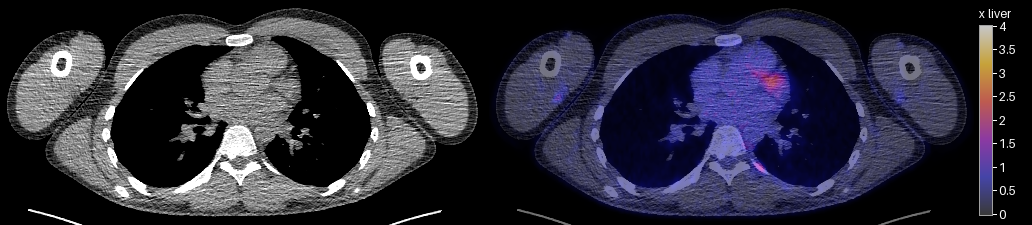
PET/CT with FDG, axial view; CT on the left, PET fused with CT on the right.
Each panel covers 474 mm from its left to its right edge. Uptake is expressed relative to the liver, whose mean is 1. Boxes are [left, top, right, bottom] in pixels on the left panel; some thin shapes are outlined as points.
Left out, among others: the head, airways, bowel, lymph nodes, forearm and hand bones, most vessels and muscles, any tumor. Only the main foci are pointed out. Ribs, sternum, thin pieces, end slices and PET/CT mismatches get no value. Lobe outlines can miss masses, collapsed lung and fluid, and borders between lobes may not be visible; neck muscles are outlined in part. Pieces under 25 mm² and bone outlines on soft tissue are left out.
Chest.
| Structure | Location | Uptake |
|---|---|---|
| left lower lobe | [264, 129, 363, 186] and [292, 126, 300, 132] | mean uptake 0.3 times the liver's |
| right lower lobe | [111, 123, 225, 186] | mean uptake 0.3 times the liver's |
| right middle lobe | [112, 69, 202, 125] | mean uptake 0.2 times the liver's |
| left upper lobe | [271, 38, 368, 140] | mean uptake 0.2 times the liver's |
| right upper lobe | [151, 46, 230, 76] | mean uptake 0.2 times the liver's |
| myocardium | [273, 76, 298, 96] | peak uptake 2.2 times the liver's mean |
| left atrium | [216, 94, 281, 121] | mean uptake 0.8 times the liver's |
| right atrium | [202, 61, 229, 96] | mean uptake 0.8 times the liver's |
| right ventricle | [248, 45, 286, 73] | mean uptake 0.8 times the liver's |
| aorta | [230, 69, 263, 94] and [254, 123, 274, 143] | mean uptake 0.8 times the liver's |
| left deep back muscles | [245, 173, 287, 203] | mean uptake 0.3 times the liver's |
| right deep back muscles | [196, 173, 235, 201] | mean uptake 0.3 times the liver's |
| left humerus | [410, 55, 431, 79] | mean uptake 0.1 times the liver's |
| right humerus | [50, 51, 71, 76] | mean uptake 0.1 times the liver's |
| right scapula | [116, 186, 127, 196] | - |
| sternum | [226, 34, 252, 45] | - |
| vertebra | [221, 125, 255, 158] and [221, 164, 260, 182] | mean uptake 0.6 times the liver's |
| right ribs | [125, 70, 140, 89] and [105, 107, 113, 119] and [104, 128, 109, 140] and [108, 149, 116, 165] and outline 218,151 221,155 205,181 185,191 177,190 204,170 216,157 and [130, 178, 146, 193] | - |
| left ribs | [339, 63, 353, 80] and [368, 104, 374, 115] and [372, 128, 377, 140] and [361, 151, 369, 166] and [266, 163, 277, 174] and [323, 180, 343, 195] | - |